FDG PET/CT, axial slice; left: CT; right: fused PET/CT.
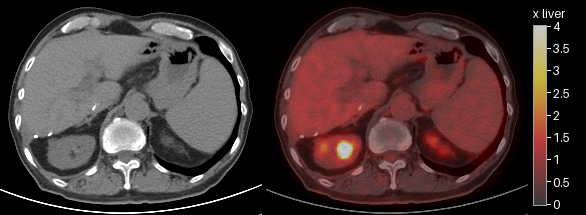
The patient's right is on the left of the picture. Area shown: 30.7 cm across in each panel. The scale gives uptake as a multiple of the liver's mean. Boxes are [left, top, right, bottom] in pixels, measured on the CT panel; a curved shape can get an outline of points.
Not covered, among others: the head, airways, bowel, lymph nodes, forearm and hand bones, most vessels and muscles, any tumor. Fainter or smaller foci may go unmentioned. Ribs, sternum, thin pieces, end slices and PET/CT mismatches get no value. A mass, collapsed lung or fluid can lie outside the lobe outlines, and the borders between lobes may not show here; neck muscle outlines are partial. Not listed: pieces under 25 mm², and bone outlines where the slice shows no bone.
Level of the lung bases and upper abdomen.
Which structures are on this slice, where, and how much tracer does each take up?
Structures:
Right adrenal gland: [83, 110, 98, 123]
Left kidney: [162, 137, 171, 144]
Right kidney: [48, 135, 94, 168]; mean uptake 2.3 times the liver's
Liver: [22, 32, 149, 135]; mean uptake on this slice 1.0 times the whole liver's mean
Left lower lobe: outline 238,120 233,144 205,171 197,175 186,175 166,168 159,162 164,161 184,169 201,167 229,143 and outline 200,37 207,37 214,41 230,64 238,82 238,100 234,78 229,69 219,57 202,49
Spleen: [166, 58, 237, 151]; mean uptake 0.8 times the liver's
Stomach: [138, 40, 197, 108]; mean uptake 0.6 times the liver's
Aorta: [125, 97, 148, 119]; mean uptake 0.7 times the liver's
Inferior vena cava: [95, 100, 111, 111]
Portal and splenic vein: [88, 67, 101, 84] and [75, 90, 82, 94]
Left deep back muscles: [131, 169, 183, 191]; mean uptake 0.4 times the liver's
Right deep back muscles: [74, 171, 121, 192]; mean uptake 0.5 times the liver's
Vertebra: [103, 118, 144, 153] and outline 134,160 138,162 138,166 129,171 129,187 126,188 124,186 124,173 120,168 115,168 114,164 117,162 126,164
Right ribs: [25, 58, 33, 71] and [19, 89, 23, 99] and [15, 115, 19, 128] and [25, 149, 34, 165] and [86, 167, 96, 174] and [53, 179, 66, 186]
Left ribs: [221, 45, 232, 62] and [238, 76, 242, 86] and [241, 104, 245, 114] and [231, 139, 238, 152] and [154, 163, 167, 172] and [190, 175, 202, 182]
Increased uptake in or close to the right kidney lies at [70, 140, 86, 158]; peak over 4 x liver, where the scale ends.